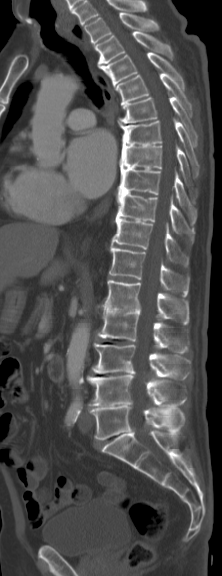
CT, side view through the middle of the spine, bone window.
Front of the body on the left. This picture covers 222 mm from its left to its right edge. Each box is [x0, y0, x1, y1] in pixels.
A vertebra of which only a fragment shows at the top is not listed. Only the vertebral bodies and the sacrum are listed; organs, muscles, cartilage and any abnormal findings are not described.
Vertebral bodies, top to bottom:
T1: [74, 2, 95, 21]
T2: [86, 20, 109, 41]
T3: [97, 38, 122, 63]
T4: [105, 57, 134, 82]
T5: [117, 77, 147, 101]
T6: [125, 100, 155, 121]
T7: [123, 123, 159, 144]
T8: [121, 145, 161, 166]
T9: [120, 169, 159, 192]
T10: [117, 191, 155, 220]
T11: [115, 220, 151, 247]
T12: [111, 250, 143, 276]
L1: [105, 283, 139, 310]
L2: [101, 310, 137, 339]
L3: [96, 345, 134, 373]
L4: [94, 376, 130, 405]
L5: [95, 406, 128, 439]
Sacrum and coccyx: [102, 428, 202, 541]